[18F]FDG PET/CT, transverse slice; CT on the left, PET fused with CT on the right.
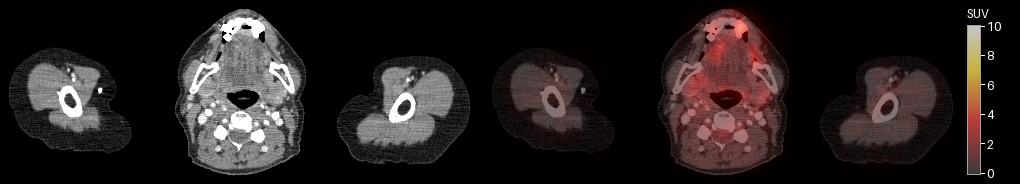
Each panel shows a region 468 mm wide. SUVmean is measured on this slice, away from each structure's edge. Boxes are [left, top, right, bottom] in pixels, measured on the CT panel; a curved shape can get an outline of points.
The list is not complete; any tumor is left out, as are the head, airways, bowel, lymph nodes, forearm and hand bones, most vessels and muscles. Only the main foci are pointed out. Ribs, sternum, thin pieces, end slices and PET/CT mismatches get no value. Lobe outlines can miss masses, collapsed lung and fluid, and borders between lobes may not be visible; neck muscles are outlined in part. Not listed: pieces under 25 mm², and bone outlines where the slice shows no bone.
Level of the middle cervical spine.
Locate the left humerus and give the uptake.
At [389, 92, 414, 123]; SUVmean 0.6.
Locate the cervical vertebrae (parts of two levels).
At [231, 111, 250, 128] and [263, 120, 268, 125] and [215, 126, 225, 136] and [252, 129, 262, 136] and [217, 134, 225, 137] and [251, 134, 262, 141].
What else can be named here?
Right humerus: [58, 85, 82, 117]; SUVmean 0.7
There is a focus of increased uptake at the level of the middle of the neck, over 4 cm in front of the spine (peak SUV 4.6 in this picture), at [251, 19, 263, 36]. A focus of increased uptake lies at the level of the middle of the neck, over 4 cm in front of the spine, near the midline, at [227, 41, 241, 59]; peak SUV 3.5 in this picture. Focal uptake at the level of the middle of the neck, over 4 cm in front of the spine, at [267, 48, 275, 64]: peak SUV 3.5 in this picture. Focal uptake at the level of the middle of the neck, over 4 cm in front of the spine, near the midline, at [227, 26, 232, 33]: peak SUV 3.3 in this picture.